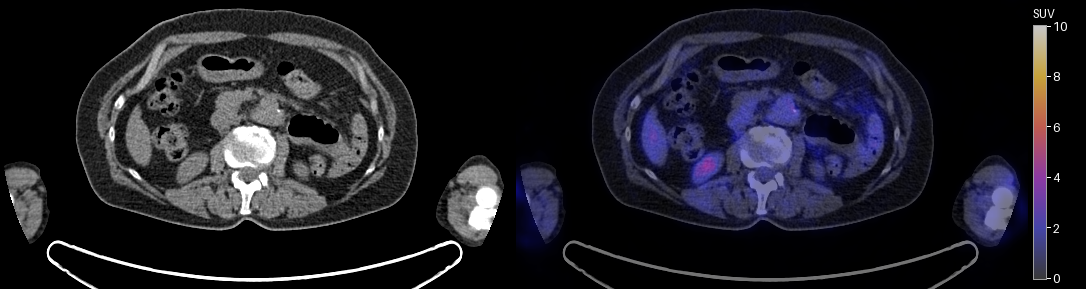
18F-FDG PET/CT, transverse slice; left: CT; right: fused PET/CT.
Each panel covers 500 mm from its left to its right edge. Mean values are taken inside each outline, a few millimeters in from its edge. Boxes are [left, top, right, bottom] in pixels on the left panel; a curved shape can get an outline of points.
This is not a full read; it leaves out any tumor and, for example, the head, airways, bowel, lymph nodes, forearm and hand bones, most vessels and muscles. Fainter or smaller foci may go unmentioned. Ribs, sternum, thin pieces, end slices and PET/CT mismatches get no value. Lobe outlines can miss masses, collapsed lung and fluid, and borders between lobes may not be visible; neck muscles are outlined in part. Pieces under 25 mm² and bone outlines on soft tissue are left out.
The slice passes through the abdomen.
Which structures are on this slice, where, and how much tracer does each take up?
Left kidney at [294, 162, 307, 177]. The right kidney is at [177, 151, 207, 181], SUVmean about 3.1, above the liver. Liver [126, 107, 151, 164]: SUVmean about 2.0. Pancreas at [218, 90, 251, 103]. Stomach, [198, 54, 263, 81], SUVmean about 0.6, well below the liver. Aorta: [252, 113, 259, 118]. The inferior vena cava is at [229, 116, 236, 121]. Left deep back muscles [254, 185, 319, 217]: SUVmean about 0.8. The right deep back muscles are at [172, 187, 239, 215], SUVmean about 0.9. The left psoas is at [275, 134, 287, 172]. The right psoas is at [211, 145, 222, 172]. Vertebrae (parts of two levels) [234, 127, 274, 163] and [224, 151, 250, 166] and [232, 171, 237, 180] and [260, 173, 267, 186] and [234, 179, 260, 214]: SUVmean about 0.9. The right ribs are at [115, 96, 123, 107] and [109, 127, 114, 140] and [129, 168, 139, 178]. Left rib: [378, 128, 382, 138].